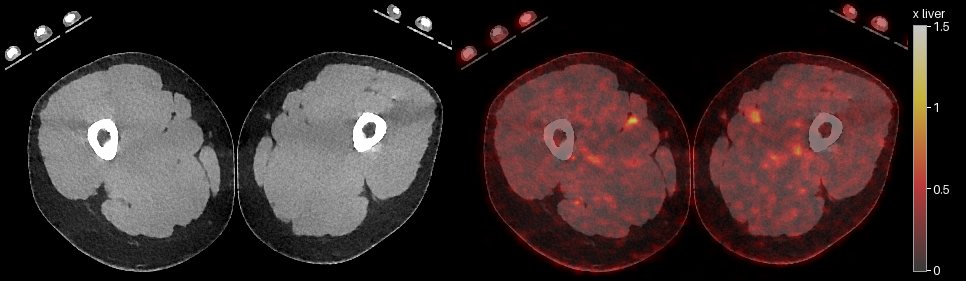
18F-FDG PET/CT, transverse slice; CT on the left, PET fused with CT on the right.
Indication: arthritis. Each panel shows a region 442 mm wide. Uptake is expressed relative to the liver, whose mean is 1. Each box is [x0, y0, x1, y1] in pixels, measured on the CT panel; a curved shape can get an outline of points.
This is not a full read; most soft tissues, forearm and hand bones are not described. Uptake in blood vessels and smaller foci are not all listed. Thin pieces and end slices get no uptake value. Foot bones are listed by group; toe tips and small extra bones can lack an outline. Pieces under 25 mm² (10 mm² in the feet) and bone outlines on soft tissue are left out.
Thighs.
On this slice:
Left femur: [352, 111, 387, 150]; mean uptake 0.2 times the liver's
Right femur: [86, 117, 118, 159]; mean uptake 0.2 times the liver's